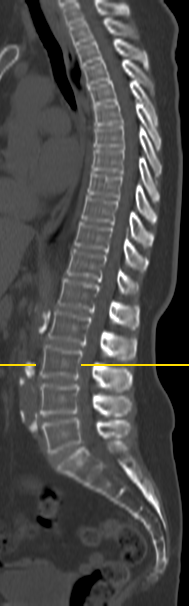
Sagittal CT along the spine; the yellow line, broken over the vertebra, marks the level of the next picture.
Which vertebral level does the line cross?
The slice is at L3.
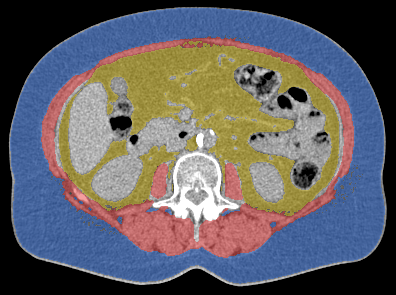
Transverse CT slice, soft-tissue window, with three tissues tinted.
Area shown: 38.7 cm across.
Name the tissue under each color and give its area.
Yellow: visceral fat, 180 cm²
Red: skeletal muscle, 120 cm²
Blue: subcutaneous fat, 338 cm²